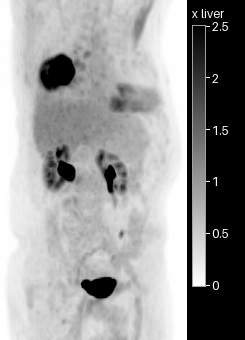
MIP of an FDG PET scan, seen from 45° right of the front (right anterior oblique), from the shoulders to the upper thighs; darker means more uptake.
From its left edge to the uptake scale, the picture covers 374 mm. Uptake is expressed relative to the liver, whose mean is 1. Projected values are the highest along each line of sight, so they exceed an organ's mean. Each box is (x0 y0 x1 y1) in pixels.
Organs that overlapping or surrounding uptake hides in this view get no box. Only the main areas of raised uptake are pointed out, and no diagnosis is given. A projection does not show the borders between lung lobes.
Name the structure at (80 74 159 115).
Heart, peak uptake 2.0 times the liver's mean.
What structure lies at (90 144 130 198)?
Left kidney, peak above 2.5 times the liver's mean, the top of the scale.
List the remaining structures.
Right kidney: (37 137 78 193); peak above 2.5 times the liver's mean, the top of the scale
Liver: (30 97 134 163); projected value about 1.1 x the liver's mean
Urinary bladder: (79 274 118 300); peak above 2.5 times the liver's mean, the top of the scale
An area of increased uptake lies in the chest, right of the midline, covering (38 53 81 92); peak above 2.5 times the liver's mean, the top of the scale.